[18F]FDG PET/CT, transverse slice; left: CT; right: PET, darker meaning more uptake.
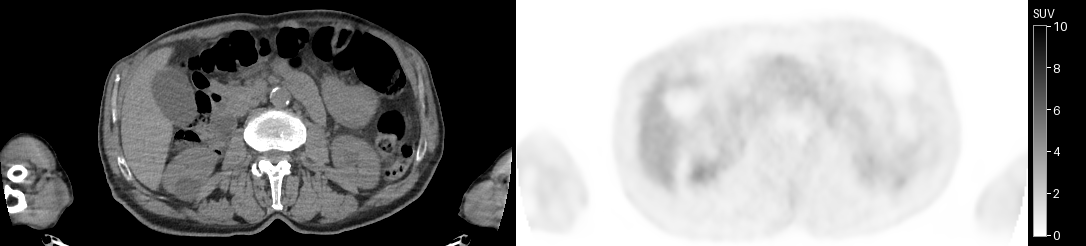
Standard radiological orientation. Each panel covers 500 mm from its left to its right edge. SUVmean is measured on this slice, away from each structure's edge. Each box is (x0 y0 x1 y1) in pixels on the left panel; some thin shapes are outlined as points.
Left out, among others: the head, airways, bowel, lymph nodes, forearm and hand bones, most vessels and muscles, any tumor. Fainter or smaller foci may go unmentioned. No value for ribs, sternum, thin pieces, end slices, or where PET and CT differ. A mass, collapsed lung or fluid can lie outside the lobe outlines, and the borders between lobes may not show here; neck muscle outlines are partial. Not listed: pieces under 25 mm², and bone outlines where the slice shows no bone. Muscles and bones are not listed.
Abdomen.
Gallbladder (151 68 196 124): SUVmean 1.2. The left kidney is at (332 136 379 187). Right kidney: (164 151 214 198). Liver, (121 47 173 189), SUVmean 2.4. The pancreas is at (226 85 251 100), SUVmean 1.6. Stomach, (334 88 373 115), SUVmean 1.0. Aorta (269 87 290 107): SUVmean 2.1. Inferior vena cava at (234 101 256 115).